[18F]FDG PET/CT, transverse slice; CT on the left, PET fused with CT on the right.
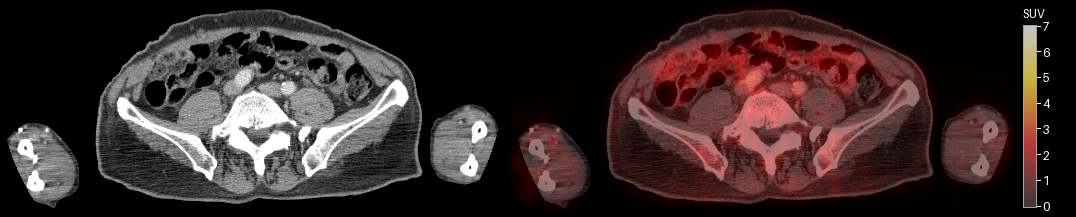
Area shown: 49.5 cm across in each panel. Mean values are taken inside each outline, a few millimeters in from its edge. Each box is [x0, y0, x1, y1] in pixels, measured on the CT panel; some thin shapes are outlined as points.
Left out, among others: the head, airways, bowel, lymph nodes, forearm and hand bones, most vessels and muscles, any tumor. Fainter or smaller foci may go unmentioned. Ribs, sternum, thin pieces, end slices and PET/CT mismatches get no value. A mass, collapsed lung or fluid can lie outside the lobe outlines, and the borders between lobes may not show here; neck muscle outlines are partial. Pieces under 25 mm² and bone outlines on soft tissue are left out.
Pelvis.
On this slice:
- Left iliac artery: [281, 81, 295, 93]
- Right iliac artery: [235, 70, 251, 84]
- Left iliac vein: [259, 82, 282, 97]
- Right common iliac vein: [224, 81, 238, 95]
- Left deep back muscles: [267, 153, 300, 189]; SUVmean about 1.0
- Right deep back muscles: [218, 150, 255, 190]; SUVmean about 0.9
- Left gluteus medius: outline 389,107 395,107 397,113 380,140 343,160 332,160 333,151 341,142; SUVmean about 0.6
- Right gluteus medius: outline 129,124 138,125 171,142 188,161 179,163 165,152 139,140 130,132; SUVmean about 0.6
- Left iliopsoas: [289, 88, 379, 124]; SUVmean about 1.0
- Right iliopsoas: [147, 90, 223, 132]; SUVmean about 0.9
- Left ilium: outline 393,81 400,81 405,87 408,96 405,103 402,106 392,104 372,120 347,133 332,148 325,167 315,170 309,177 303,158 316,140 318,131 362,118 376,106; SUVmean about 1.4
- Right ilium: outline 119,98 125,98 153,124 200,139 215,159 211,178 196,170 189,156 177,144 128,118 122,118 118,110; SUVmean about 1.4
- Sacrum: [298, 127, 309, 140]
- Vertebra: [213, 91, 286, 174]; SUVmean about 1.9